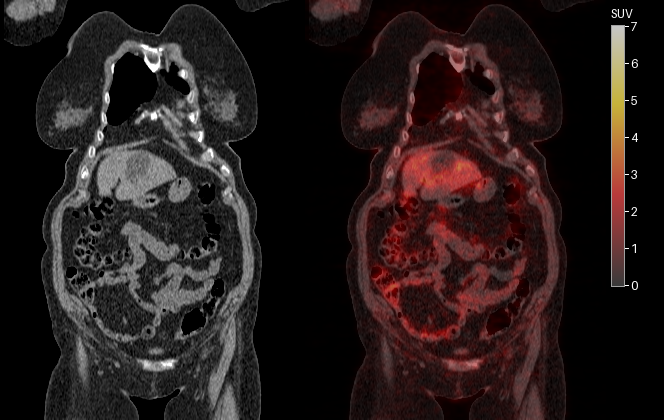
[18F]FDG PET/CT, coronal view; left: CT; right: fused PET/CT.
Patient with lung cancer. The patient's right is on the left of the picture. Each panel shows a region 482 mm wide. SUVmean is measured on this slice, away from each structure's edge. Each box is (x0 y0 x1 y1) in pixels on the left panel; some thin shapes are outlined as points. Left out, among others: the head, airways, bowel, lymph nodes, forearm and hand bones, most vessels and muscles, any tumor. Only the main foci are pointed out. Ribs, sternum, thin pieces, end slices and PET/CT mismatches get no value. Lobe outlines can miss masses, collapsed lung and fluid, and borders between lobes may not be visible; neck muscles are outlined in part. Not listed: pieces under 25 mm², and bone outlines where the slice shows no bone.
The plane lies in the front part of the trunk.
On this slice:
Liver: (96 148 175 200); SUVmean about 2.0
Right middle lobe: (106 103 138 125); SUVmean about 0.6
Left upper lobe: (165 64 188 93)
Right upper lobe: (110 54 155 104); SUVmean about 0.5
Stomach: (168 178 191 201) and (132 193 158 207); SUVmean about 0.9
Left iliopsoas: (223 324 227 335)
Left pubic bone near the pubic tubercle: (161 360 175 366)
Right pubic bone near the pubic tubercle: (140 360 149 366)
Sternum: (143 47 159 72) and (151 112 155 119)
Right ribs: (111 64 113 72) and (105 94 108 102) and (101 114 105 123) and (98 131 102 138) and (89 146 94 155) and (81 167 87 177)
Left ribs: (182 71 186 76) and (188 92 193 100) and (190 112 197 123) and (198 131 202 141) and (208 148 212 156) and (222 165 228 171)